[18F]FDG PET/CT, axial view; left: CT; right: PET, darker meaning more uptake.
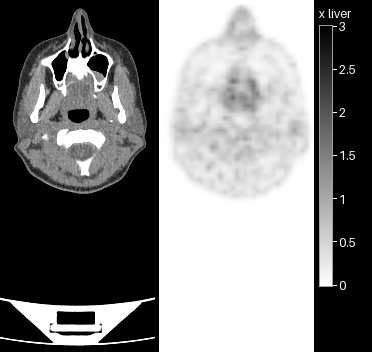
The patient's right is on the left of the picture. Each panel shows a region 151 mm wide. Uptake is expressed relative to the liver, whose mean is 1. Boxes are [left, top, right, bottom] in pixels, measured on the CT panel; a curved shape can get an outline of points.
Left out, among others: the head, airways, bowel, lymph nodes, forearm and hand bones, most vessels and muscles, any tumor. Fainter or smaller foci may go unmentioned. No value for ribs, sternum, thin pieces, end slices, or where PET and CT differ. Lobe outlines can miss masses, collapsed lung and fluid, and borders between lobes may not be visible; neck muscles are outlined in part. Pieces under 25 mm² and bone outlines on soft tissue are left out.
Level of the upper cervical spine.
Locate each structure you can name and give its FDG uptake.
[{"structure": "cervical vertebrae (parts of two levels)", "location": "[57, 130, 65, 143] and [66, 130, 103, 146] and [80, 160, 90, 174]"}]
There is a focus of increased uptake at the level of the upper neck, over 4 cm in front of the spine (peak uptake 1.6 times the liver's mean), at [91, 81, 95, 91].